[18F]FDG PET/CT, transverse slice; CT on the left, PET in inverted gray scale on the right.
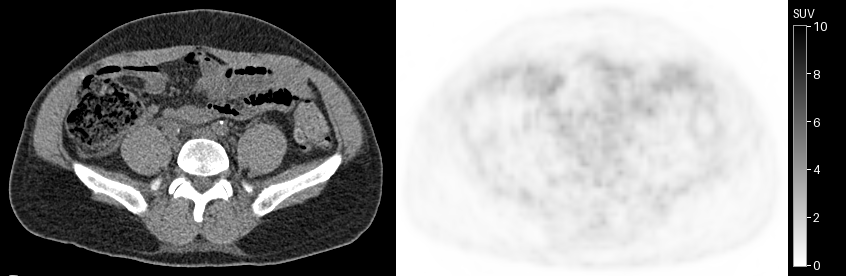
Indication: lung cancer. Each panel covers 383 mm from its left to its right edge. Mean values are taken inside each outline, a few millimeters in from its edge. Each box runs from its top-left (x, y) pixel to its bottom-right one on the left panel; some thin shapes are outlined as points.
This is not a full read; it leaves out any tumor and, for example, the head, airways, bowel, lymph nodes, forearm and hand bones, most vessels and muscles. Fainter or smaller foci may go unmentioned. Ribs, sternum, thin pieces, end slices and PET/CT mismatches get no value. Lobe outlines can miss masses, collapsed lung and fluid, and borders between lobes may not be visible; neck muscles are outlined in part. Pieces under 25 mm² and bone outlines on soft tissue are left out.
Lower abdomen, at the iliac crests.
[{"structure": "left iliac artery", "location": "(211, 122) to (229, 136)"}, {"structure": "right iliac artery", "location": "(165, 122) to (179, 135)"}, {"structure": "left iliac vein", "location": "(193, 128) to (215, 138)"}, {"structure": "right iliac vein", "location": "(168, 134) to (179, 148)"}, {"structure": "left deep back muscles", "location": "(207, 200) to (252, 244)", "uptake": "SUVmean about 0.7"}, {"structure": "right deep back muscles", "location": "(148, 194) to (193, 242)", "uptake": "SUVmean about 0.8"}, {"structure": "left gluteus medius", "location": "(284, 186) to (324, 205)"}, {"structure": "right gluteus medius", "location": "(90, 191) to (118, 207)"}, {"structure": "left psoas", "location": "(236, 125) to (283, 171)", "uptake": "SUVmean about 0.8"}, {"structure": "left iliacus", "location": "outline (313, 160) (316, 162) (315, 165) (298, 175) (279, 181) (271, 179) (290, 166)"}, {"structure": "right psoas", "location": "(122, 126) to (170, 171)", "uptake": "SUVmean about 0.8"}, {"structure": "right iliacus", "location": "(97, 168) to (127, 181)"}, {"structure": "left ilium", "location": "outline (336, 152) (341, 161) (329, 178) (294, 191) (264, 215) (254, 213) (253, 203) (265, 188) (303, 176)", "uptake": "SUVmean about 1.2"}, {"structure": "right ilium", "location": "outline (74, 162) (114, 182) (132, 186) (146, 202) (146, 210) (131, 212) (107, 193) (88, 187) (74, 171)", "uptake": "SUVmean about 1.1"}, {"structure": "sacrum", "location": "(151, 179) to (159, 188) and (244, 185) to (252, 191)"}, {"structure": "vertebra", "location": "(177, 139) to (227, 175) and outline (184, 183) (197, 194) (210, 191) (218, 183) (227, 198) (208, 199) (204, 203) (201, 219) (197, 221) (194, 219) (194, 200) (187, 196) (174, 196) (177, 188)", "uptake": "SUVmean about 1.6"}]